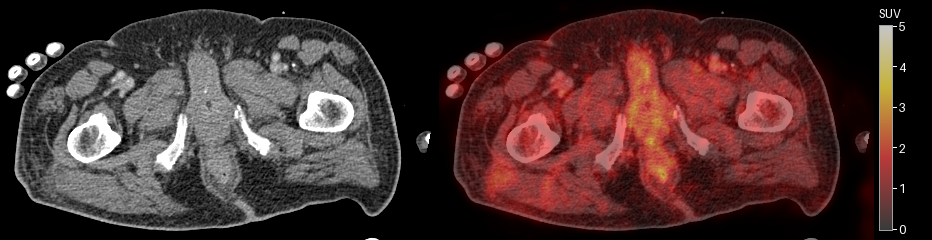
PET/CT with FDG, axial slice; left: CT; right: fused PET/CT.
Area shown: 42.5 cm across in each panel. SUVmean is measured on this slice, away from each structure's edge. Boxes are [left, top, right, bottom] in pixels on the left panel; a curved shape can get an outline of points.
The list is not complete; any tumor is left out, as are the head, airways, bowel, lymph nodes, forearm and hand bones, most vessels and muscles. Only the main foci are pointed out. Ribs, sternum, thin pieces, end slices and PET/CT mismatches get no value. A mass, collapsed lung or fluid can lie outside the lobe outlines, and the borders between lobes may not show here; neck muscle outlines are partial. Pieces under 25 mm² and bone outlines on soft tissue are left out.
Pelvic level.
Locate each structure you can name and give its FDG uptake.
Structures:
Left gluteus maximus: [288, 139, 373, 181]; mean SUV 1.0
Right gluteus maximus: [54, 170, 176, 212]; mean SUV 1.4
Left iliopsoas muscle: [303, 85, 310, 90]
Right iliopsoas muscle: [100, 107, 108, 115]
Left ischiopubic ramus and ischium: outline 237,105 248,127 270,142 267,153 261,153 247,141 240,122 235,118
Right ischiopubic ramus and ischium: [157, 114, 186, 169]; mean SUV 1.1
Left femur: [299, 91, 353, 132]; mean SUV 1.3
Right femur: [67, 113, 119, 162]; mean SUV 1.4